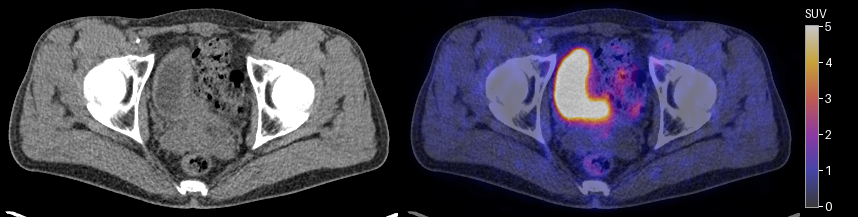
18F-FDG PET/CT, axial view; left: CT; right: fused PET/CT.
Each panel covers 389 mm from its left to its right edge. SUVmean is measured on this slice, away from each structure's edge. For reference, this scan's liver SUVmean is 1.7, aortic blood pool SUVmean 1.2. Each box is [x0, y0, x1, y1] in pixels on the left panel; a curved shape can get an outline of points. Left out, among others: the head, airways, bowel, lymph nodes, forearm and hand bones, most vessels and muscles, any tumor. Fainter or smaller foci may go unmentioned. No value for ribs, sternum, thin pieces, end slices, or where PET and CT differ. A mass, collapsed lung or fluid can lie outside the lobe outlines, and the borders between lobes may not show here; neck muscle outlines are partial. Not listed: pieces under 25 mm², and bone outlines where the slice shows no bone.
Pelvic level.
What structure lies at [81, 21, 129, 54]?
Right iliopsoas muscle, mean SUV 0.6.
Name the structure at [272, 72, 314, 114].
Left femur, mean SUV 0.3.
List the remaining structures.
Right external iliac or femoral vein: [138, 40, 148, 51]
Right external iliac or femoral artery: [129, 34, 139, 43]
Left gluteus medius: [323, 66, 365, 136]; mean SUV 0.7
Right gluteus maximus: outline 32,115 53,128 91,135 132,152 165,178 168,190 165,193 147,190 85,162 33,156 24,145 24,131; mean SUV 0.5
Left gluteus minimus: [310, 61, 340, 127]; mean SUV 0.6
Right femur: [83, 65, 125, 106]; mean SUV 0.3
Left pelvic bone around the acetabulum: [246, 57, 306, 148]; mean SUV 0.5
Right gluteus minimus: [58, 78, 88, 117]; mean SUV 0.6
Bladder: [153, 51, 190, 113]; peak above the display maximum of SUV 5
Left external iliac or femoral vein: [253, 41, 262, 54]
Right gluteus medius: [30, 54, 65, 125]; mean SUV 0.7
Sacrum: [176, 180, 206, 194]
Left gluteus maximus: outline 364,123 371,134 371,148 360,159 306,168 242,193 221,194 218,190 227,178 264,155 309,141 337,137; mean SUV 0.5
Left iliopsoas muscle: [267, 31, 316, 62]; mean SUV 0.7
Right pelvic bone around the acetabulum: [90, 54, 154, 142]; mean SUV 0.5
Left external iliac or femoral artery: [260, 35, 271, 47]
Increased uptake in or close to the bladder lies at [152, 49, 206, 119]; peak above the display maximum of SUV 5.